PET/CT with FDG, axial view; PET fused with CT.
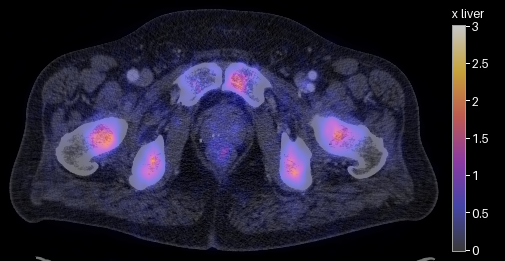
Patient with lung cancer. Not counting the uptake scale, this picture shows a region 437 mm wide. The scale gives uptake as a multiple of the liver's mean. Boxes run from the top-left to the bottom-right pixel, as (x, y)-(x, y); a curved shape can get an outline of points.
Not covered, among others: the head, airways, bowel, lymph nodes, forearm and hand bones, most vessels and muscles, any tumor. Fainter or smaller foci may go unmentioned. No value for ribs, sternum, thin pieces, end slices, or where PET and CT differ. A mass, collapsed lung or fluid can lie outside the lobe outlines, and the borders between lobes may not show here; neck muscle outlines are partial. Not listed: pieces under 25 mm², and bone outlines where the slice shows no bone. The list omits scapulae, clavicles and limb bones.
Pelvis.
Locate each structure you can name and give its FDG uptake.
[{"structure": "left iliac or femoral artery", "location": "(309, 71)-(316, 77)"}, {"structure": "right iliac or femoral artery", "location": "(127, 69)-(137, 80)"}, {"structure": "left iliac or femoral vein", "location": "(294, 74)-(307, 86)"}, {"structure": "right iliac or femoral vein", "location": "(140, 71)-(151, 83)"}, {"structure": "left gluteus maximus", "location": "(234, 174)-(405, 230)", "uptake": "about 0.1 x liver"}, {"structure": "right gluteus maximus", "location": "(40, 172)-(199, 223)", "uptake": "about 0.1 x liver"}, {"structure": "left iliopsoas muscle", "location": "(323, 81)-(356, 117)", "uptake": "about 0.3 x liver"}, {"structure": "right iliopsoas muscle", "location": "(97, 81)-(123, 106)", "uptake": "about 0.3 x liver"}, {"structure": "left pelvic bone", "location": "(280, 132)-(311, 191) and (223, 63)-(268, 106)", "uptake": "about 0.9 x liver"}, {"structure": "right pelvic bone", "location": "(175, 63)-(220, 106) and (129, 135)-(165, 190)", "uptake": "about 0.7 x liver"}]